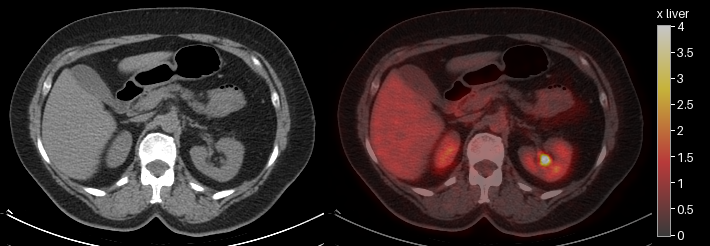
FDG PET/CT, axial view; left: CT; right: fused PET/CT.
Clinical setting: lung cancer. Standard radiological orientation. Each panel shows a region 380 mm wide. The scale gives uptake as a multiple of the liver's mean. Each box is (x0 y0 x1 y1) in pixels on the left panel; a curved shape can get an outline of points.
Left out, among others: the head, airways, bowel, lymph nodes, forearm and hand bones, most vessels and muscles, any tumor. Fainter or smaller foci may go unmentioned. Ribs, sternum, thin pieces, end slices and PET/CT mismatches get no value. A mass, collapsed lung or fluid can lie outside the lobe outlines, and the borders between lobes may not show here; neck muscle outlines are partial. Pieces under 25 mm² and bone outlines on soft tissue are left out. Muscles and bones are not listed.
Abdominal level.
| Structure | Location | Uptake |
|---|---|---|
| left adrenal gland | (188 119 204 128) | - |
| gallbladder | (70 65 112 101) | mean uptake 0.5 times the liver's |
| left kidney | (189 138 244 181) | mean uptake 1.1 times the liver's |
| right kidney | (106 130 131 166) | mean uptake 1.4 times the liver's |
| liver | (42 69 115 179) and (118 51 172 72) | here 1.0 times the whole liver's mean |
| pancreas | outline 169,84 181,85 192,92 194,99 203,105 203,111 193,109 178,91 163,93 158,99 147,101 146,109 134,108 147,92 | - |
| stomach | (131 44 222 90) | mean uptake 0.2 times the liver's |
| aorta | (159 112 178 131) | mean uptake 0.6 times the liver's |
| inferior vena cava | (132 114 148 122) | - |
| portal and splenic vein | (146 93 174 108) | - |
On PET there is increased uptake at (212 154 222 166), in or next to the left kidney (peak above 4 times the liver's mean, the top of the scale).